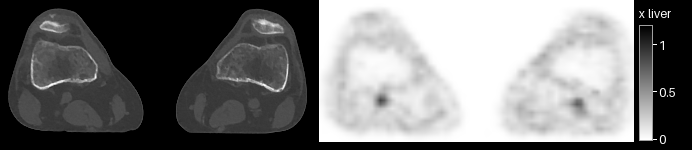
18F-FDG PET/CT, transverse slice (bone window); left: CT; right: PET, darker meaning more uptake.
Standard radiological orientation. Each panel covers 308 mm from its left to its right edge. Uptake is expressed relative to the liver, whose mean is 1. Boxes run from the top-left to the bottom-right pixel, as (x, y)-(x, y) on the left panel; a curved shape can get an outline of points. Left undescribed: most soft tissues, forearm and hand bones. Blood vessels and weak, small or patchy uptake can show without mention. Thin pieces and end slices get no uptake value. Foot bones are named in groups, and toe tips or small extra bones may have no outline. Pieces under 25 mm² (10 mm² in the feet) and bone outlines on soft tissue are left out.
Level of the knees.
Anatomy and uptake:
Left femur: (216, 41)-(288, 91); mean uptake 0.1 times the liver's
Right femur: (30, 40)-(98, 89); mean uptake 0.1 times the liver's
Left patella: (251, 15)-(285, 34); mean uptake 0.2 times the liver's
Right patella: (38, 14)-(70, 33)